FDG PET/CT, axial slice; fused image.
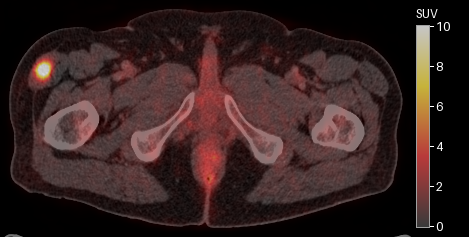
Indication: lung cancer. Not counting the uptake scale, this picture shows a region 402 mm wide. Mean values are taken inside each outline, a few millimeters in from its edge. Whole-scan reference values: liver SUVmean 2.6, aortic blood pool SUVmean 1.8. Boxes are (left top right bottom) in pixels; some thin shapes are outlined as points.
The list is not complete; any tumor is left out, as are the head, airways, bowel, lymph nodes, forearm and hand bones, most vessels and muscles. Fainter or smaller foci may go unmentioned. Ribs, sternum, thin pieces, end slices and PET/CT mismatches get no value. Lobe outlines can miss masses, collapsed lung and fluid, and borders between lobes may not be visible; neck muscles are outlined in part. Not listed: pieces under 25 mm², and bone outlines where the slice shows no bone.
The slice passes through the pelvis.
Structures:
Left gluteus maximus: (252 158 365 202); mean SUV 0.7
Right gluteus maximus: (37 152 164 200); mean SUV 0.6
Left iliopsoas muscle: (311 92 327 106)
Right iliopsoas muscle: (86 80 110 103); mean SUV 0.9
Left ischiopubic ramus and ischium: outline 225,95 231,96 251,126 281,140 281,152 273,162 260,162 255,157 245,136 226,112; mean SUV 1.2
Right ischiopubic ramus and ischium: outline 192,92 190,111 168,133 159,154 153,160 140,159 132,148 132,135 170,120; mean SUV 1.4
Left femur: (312 104 364 151); mean SUV 1.1
Right femur: (43 101 98 149); mean SUV 0.9
There is also increased uptake at (34 60 51 80) (peak above the display maximum of SUV 10), outside the named organs.